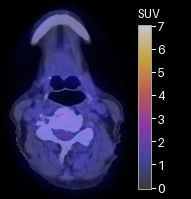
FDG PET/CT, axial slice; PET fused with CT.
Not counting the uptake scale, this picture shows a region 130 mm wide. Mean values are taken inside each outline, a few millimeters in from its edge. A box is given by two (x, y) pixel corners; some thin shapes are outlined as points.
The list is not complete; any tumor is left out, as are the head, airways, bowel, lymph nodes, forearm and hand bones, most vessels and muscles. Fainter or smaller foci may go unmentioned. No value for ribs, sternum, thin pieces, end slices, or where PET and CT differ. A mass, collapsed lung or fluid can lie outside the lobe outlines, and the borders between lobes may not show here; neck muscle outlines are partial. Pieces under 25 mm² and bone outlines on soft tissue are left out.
Level of the middle cervical spine.
Anatomy and uptake:
Cervical vertebrae (parts of two levels): (38, 108)-(81, 140) and outline (87, 128) (91, 129) (92, 132) (88, 144) (82, 144) (75, 140) (69, 145) (61, 162) (59, 155) (62, 146) (59, 141) (72, 140) (79, 132); SUVmean 1.7